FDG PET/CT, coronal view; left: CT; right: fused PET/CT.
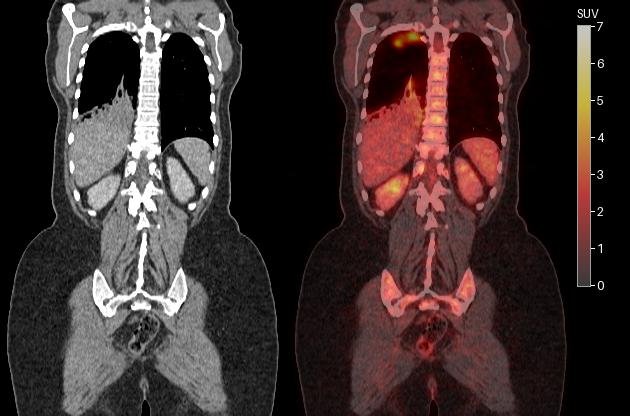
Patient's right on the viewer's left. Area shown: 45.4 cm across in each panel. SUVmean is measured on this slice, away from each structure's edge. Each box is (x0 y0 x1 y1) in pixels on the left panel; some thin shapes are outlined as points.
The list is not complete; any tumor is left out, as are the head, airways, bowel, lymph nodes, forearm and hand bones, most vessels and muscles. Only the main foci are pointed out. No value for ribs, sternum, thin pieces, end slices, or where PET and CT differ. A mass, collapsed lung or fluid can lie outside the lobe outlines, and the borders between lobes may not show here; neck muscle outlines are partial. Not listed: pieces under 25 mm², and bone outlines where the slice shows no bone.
The plane lies in the back part of the trunk.
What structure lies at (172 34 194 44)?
Left upper lobe.
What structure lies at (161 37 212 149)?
Left lower lobe, SUVmean 0.6.
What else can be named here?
Spleen: (173 139 208 183); SUVmean 2.7
Right gluteus maximus: (65 275 124 413); SUVmean 0.7
Left ilium: (168 268 186 310); SUVmean 2.6
Left kidney: (166 156 193 200); SUVmean 2.6
Right scapula: outline 66,4 71,4 74,7 71,13 74,25 78,28 87,28 79,31 72,39 69,51 67,85 68,49 73,30 62,10 62,7; SUVmean 0.7
Liver: (72 122 126 186); SUVmean 2.1
Right kidney: (87 174 119 207); SUVmean 3.3
Right upper lobe: (81 32 138 93); SUVmean 0.5
Vertebrae (parts of 17 levels): (145 7 148 14) and (145 17 150 25) and (127 22 134 31) and (166 22 168 27) and (139 24 160 35) and (141 34 144 44) and (154 34 160 44) and (141 52 158 66) and (140 67 158 81) and (139 82 158 95) and (137 97 158 111) and (135 112 158 125) and (134 127 157 143) and (131 142 157 158) and (129 161 134 173) and (149 163 154 173) and outline 150,180 154,187 161,189 161,192 149,195 149,209 145,207 143,201 140,201 134,214 133,195 121,194 121,191 122,189 128,189 131,182 133,182 135,188 142,195 145,186 and (128 199 133 214) and (150 199 155 209) and (137 212 147 228) and (140 232 146 250) and (138 251 144 267) and (138 268 142 278); SUVmean 2.8
Right ribs: (94 24 122 35) and (133 36 138 42) and (82 43 87 51) and (140 49 141 57) and (79 58 83 66) and (76 73 81 81) and (75 90 79 98) and (73 109 77 119) and (68 133 72 143) and (70 161 73 171) and (125 167 129 175) and (74 189 79 200) and (88 210 95 214)
Left scapula: outline 220,13 223,15 223,27 221,31 219,32 216,39 216,51 218,54 218,57 220,62 220,68 219,68 218,66 217,54 216,53 216,43 214,36 208,29 203,29 202,27 200,27 200,26 198,25 198,22 201,22 202,25 205,26 206,28 210,28 211,30 217,30 220,25 220,21 219,20 219,15
Right ilium: (93 270 111 314); SUVmean 2.5
Left gluteus maximus: (157 281 221 409); SUVmean 0.6
Right deep back muscles: (100 208 139 293) and (124 6 144 27); SUVmean 0.6
Left deep back muscles: (145 202 182 291) and (151 6 170 29); SUVmean 0.6
Sacrum: outline 138,279 142,279 142,284 139,288 149,296 161,296 162,298 168,298 172,302 174,312 171,316 164,312 164,305 160,301 145,297 141,291 137,291 130,299 120,301 114,309 114,314 107,316 106,305 110,300 116,298 118,294 120,296 132,294 136,289 136,281 and (131 300 150 310); SUVmean 2.3
Right lower lobe: outline 121,73 114,95 109,97 110,102 106,100 101,102 99,106 93,104 88,110 80,113 81,88 89,94 99,94 and (123 58 138 106); SUVmean 0.8
Left ribs: (161 34 168 40) and (192 37 202 46) and (159 49 161 55) and (204 56 208 65) and (208 75 212 83) and (209 94 213 102) and (211 112 214 123) and (213 135 217 145) and (157 148 159 153) and (209 161 212 171) and (154 169 160 179) and (202 187 207 196) and (188 202 194 209)
On PET there is increased uptake at (98 180 110 192), in or next to the right kidney (peak SUV 5.1 in this picture).
Focal uptake in the right lung field, in or next to the right upper lobe, at (106 32 132 46): peak SUV 6.0 in this picture. Focal uptake in the chest, right of the midline, next to the right lower lobe, at (118 92 127 98): peak SUV 4.0 in this picture. There is a focus of increased uptake in the chest, right of the midline, next to the right lower lobe (peak SUV 3.9 in this picture), at (120 81 125 89).